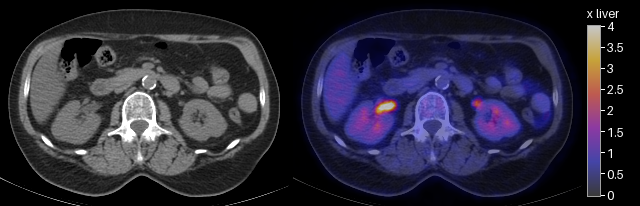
[18F]FDG PET/CT, transverse slice; left: CT; right: fused PET/CT.
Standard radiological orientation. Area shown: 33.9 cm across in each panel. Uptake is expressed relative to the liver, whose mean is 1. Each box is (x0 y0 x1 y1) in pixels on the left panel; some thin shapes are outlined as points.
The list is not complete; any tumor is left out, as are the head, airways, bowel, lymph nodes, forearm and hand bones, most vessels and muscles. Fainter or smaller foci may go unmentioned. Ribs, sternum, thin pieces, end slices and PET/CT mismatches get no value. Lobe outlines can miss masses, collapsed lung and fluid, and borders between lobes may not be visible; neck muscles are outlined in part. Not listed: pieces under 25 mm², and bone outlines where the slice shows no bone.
Abdomen.
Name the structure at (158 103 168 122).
Left psoas.
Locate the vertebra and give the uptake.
At (108 92 169 140); mean uptake 0.9 times the liver's.
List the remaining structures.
Inferior vena cava: (114 82 130 93)
Right deep back muscles: (88 140 134 173); mean uptake 0.5 times the liver's
Pancreas: (113 68 135 81)
Right psoas: (111 105 118 123)
Right kidney: (52 100 99 143); mean uptake 1.3 times the liver's
Aorta: (141 74 156 89)
Liver: (30 44 64 122); here 1.0 times the whole liver's mean
Left ribs: (260 90 264 105) and (227 140 238 148) and (195 150 205 153)
Right ribs: (24 78 29 96) and (42 136 52 146) and (76 151 85 154)
Left deep back muscles: (146 136 190 173); mean uptake 0.4 times the liver's
Left kidney: (180 99 226 140); mean uptake 1.3 times the liver's
Increased uptake in or close to the left kidney lies at (182 101 186 106); peak uptake 2.5 times the liver's mean. Increased uptake in or close to the right kidney lies at (82 100 103 114); peak above 4 times the liver's mean, the top of the scale.